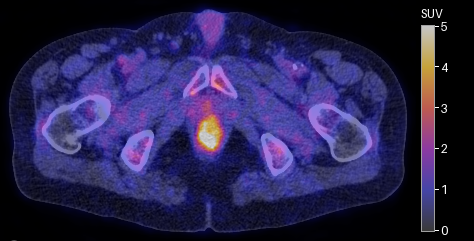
PET/CT with FDG, axial slice; PET fused with CT.
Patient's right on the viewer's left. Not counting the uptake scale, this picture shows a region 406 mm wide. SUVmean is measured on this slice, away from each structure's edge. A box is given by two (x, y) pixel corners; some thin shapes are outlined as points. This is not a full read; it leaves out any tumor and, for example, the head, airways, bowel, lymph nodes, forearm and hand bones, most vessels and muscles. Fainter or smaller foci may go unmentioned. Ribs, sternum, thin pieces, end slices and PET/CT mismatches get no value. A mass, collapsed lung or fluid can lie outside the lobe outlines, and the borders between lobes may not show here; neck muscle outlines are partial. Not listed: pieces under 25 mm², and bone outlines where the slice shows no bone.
The slice passes through the pelvis.
The left gluteus maximus is at (235, 162)-(374, 204), SUVmean 0.7. Right gluteus maximus, (38, 152)-(182, 202), SUVmean 0.6. Left iliopsoas, (309, 74)-(336, 99), SUVmean 1.0. Right iliopsoas (81, 65)-(113, 90): SUVmean 1.1. Left ischium (261, 132)-(293, 176): SUVmean 1.6. The left pubic bone is at (211, 63)-(236, 98), SUVmean 2.0. Right ischium (121, 129)-(153, 171): SUVmean 1.6. Right pubic bone (183, 65)-(208, 96): SUVmean 1.4. Left femur (308, 102)-(371, 161): SUVmean 0.8. The right femur is at (42, 94)-(111, 153), SUVmean 0.8.
Further areas of uptake in the abdomen or pelvis: (198, 119)-(217, 148); peak above SUV 5, the top of the scale.